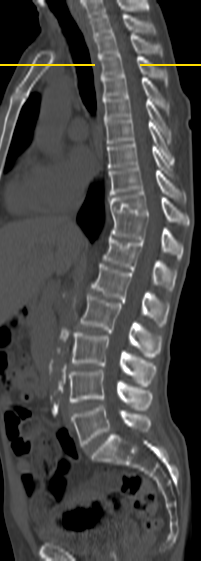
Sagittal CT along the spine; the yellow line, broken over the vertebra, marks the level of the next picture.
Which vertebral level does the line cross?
The line crosses the T4 vertebral body.
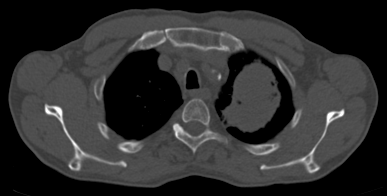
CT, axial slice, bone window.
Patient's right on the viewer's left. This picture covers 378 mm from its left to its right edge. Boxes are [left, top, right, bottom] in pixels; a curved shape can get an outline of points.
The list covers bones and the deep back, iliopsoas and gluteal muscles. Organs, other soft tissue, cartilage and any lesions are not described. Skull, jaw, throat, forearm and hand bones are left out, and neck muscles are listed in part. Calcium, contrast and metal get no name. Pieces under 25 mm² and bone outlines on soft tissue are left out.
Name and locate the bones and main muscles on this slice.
Structures:
- T4 vertebra: outline 177,124 194,137 210,129 227,138 227,143 208,139 201,142 194,151 175,136 174,128 and [181, 98, 210, 127]
- Left 1st rib: [234, 38, 243, 51]
- Left 2nd rib: [277, 60, 294, 87]
- Left 3rd rib: [291, 109, 300, 127]
- Left 4th rib: [244, 144, 277, 154]
- Right 1st rib: [129, 44, 137, 51]
- Right 2nd rib: [94, 77, 105, 99]
- Right 3rd rib: [98, 123, 108, 139]
- Right 4th rib: [118, 141, 142, 153]
- Sternum: [165, 27, 219, 50]
- Left scapula: outline 340,109 343,109 343,115 329,124 314,151 313,160 318,166 315,171 308,172 300,164 261,169 262,165 280,165 305,156 320,138 327,113
- Right scapula: outline 46,104 61,108 68,133 83,151 108,161 123,161 125,166 87,159 79,170 71,169 73,146 60,122 45,112
- Left deep back muscles: [198, 143, 227, 164]
- Right deep back muscles: [155, 141, 188, 164]